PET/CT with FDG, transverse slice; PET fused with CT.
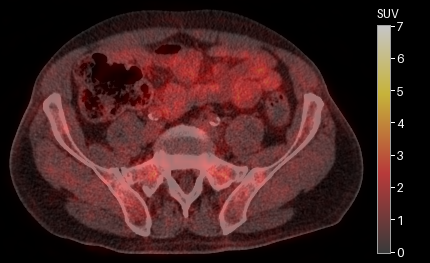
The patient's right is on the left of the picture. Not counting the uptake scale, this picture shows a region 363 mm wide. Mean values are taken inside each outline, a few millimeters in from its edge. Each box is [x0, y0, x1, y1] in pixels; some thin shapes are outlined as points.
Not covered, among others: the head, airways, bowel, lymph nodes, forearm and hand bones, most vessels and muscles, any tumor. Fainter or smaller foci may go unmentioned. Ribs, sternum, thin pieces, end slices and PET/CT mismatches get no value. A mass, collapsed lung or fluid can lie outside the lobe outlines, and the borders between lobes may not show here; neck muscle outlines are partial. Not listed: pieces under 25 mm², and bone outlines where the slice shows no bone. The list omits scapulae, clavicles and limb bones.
Pelvis.
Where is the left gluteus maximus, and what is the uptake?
At [247, 210, 292, 229]; SUVmean 0.6.
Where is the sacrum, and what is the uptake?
At [122, 149, 246, 216]; SUVmean 1.8.
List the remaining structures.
Right gluteus medius: outline 38,136 49,140 71,162 104,186 114,196 117,207 114,210 101,209 48,181 39,172 33,158 31,142; SUVmean 1.0
Left gluteus medius: outline 324,120 331,123 334,136 332,159 323,176 284,204 274,209 256,210 253,203 262,189 312,144; SUVmean 0.9
Left iliac artery: [208, 114, 220, 125]
Left iliopsoas: [224, 111, 300, 164]; SUVmean 0.9
Right deep back muscles: [153, 200, 180, 235]; SUVmean 0.8
Right iliopsoas: [67, 114, 143, 165]; SUVmean 0.9
Left hip bone: outline 305,93 315,94 323,102 317,130 257,189 244,213 246,219 224,235 219,213 225,200 250,169 272,165 292,147 301,125; SUVmean 1.4
Right hip bone: outline 51,93 60,94 67,130 81,152 98,165 117,168 121,178 143,199 151,217 146,236 130,229 118,199 98,174 71,155 56,139 44,110 44,100; SUVmean 1.5
Left iliac vein: [193, 119, 220, 141]
Right iliac artery: [148, 109, 161, 121]
Vertebra: [167, 125, 204, 136]
Left deep back muscles: [192, 197, 215, 233]; SUVmean 0.7
Right gluteus maximus: [64, 199, 124, 233]; SUVmean 0.7
Right iliac vein: [144, 122, 158, 139]